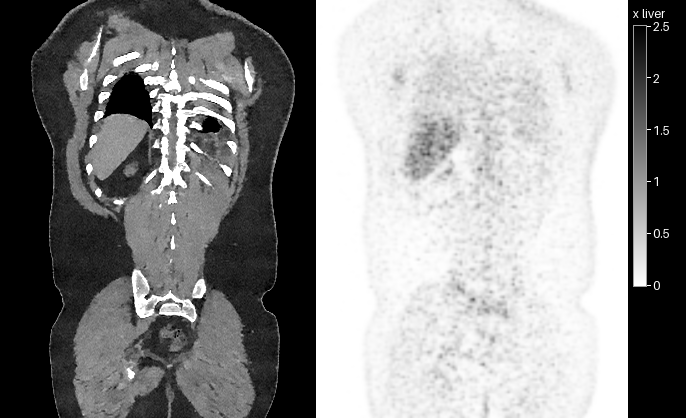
[18F]FDG PET/CT, coronal reformat; left: CT; right: PET, darker meaning more uptake.
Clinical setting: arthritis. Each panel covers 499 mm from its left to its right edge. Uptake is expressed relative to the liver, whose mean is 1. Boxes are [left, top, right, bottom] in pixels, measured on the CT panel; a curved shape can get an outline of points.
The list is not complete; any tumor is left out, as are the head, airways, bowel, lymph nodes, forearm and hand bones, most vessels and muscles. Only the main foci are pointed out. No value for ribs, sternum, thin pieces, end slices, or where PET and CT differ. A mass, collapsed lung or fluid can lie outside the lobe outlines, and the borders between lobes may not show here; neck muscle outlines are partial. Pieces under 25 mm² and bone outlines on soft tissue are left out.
The plane lies in the back part of the trunk.
Anatomy and uptake:
- Right kidney: [124, 164, 134, 174]
- Liver: [93, 114, 146, 178]; here 0.9 times the whole liver's mean
- Left lower lobe: [203, 118, 219, 129]
- Right lower lobe: [105, 70, 151, 125]; mean uptake 0.4 times the liver's
- Left deep back muscles: [173, 174, 221, 297] and [175, 49, 203, 92]; mean uptake 0.2 times the liver's
- Right deep back muscles: [127, 193, 170, 296] and [147, 44, 170, 78]; mean uptake 0.2 times the liver's
- Left gluteus maximus: [178, 293, 246, 417]; mean uptake 0.2 times the liver's
- Right gluteus maximus: [76, 279, 157, 417]; mean uptake 0.2 times the liver's
- Left ilium: [193, 278, 205, 297]; mean uptake 0.4 times the liver's
- Right ilium: [132, 269, 148, 312]; mean uptake 0.5 times the liver's
- Right ischium: [127, 367, 134, 379]
- Sacrum: [138, 290, 195, 321]; mean uptake 0.5 times the liver's
- Left scapula: [245, 65, 251, 88]
- Right scapula: outline 98,36 94,54 87,64 86,87 81,88 80,76 85,69 85,61 90,57
- Vertebrae (parts of 12 levels): [172, 48, 174, 53] and [171, 59, 174, 67] and [152, 63, 157, 69] and [169, 70, 176, 78] and [154, 75, 179, 90] and [189, 76, 193, 83] and [158, 91, 195, 107] and [161, 105, 170, 115] and [177, 108, 193, 122] and [161, 119, 168, 133] and [177, 119, 188, 140] and [161, 136, 167, 155] and [175, 138, 188, 159] and [159, 156, 189, 183] and [152, 179, 163, 193] and [182, 180, 186, 185] and [168, 190, 176, 202] and [171, 213, 174, 223] and [171, 235, 174, 247]; mean uptake 0.5 times the liver's
- Right ribs: [113, 53, 138, 65] and [136, 64, 150, 72] and [103, 76, 116, 85] and [144, 76, 153, 84] and [149, 89, 157, 97] and [98, 93, 109, 102] and [152, 101, 159, 112] and [94, 111, 102, 120] and [154, 120, 160, 128] and [90, 135, 95, 147] and [154, 140, 159, 147] and [86, 164, 91, 174] and [146, 170, 156, 182] and [96, 189, 100, 195] and [113, 200, 123, 203]
- Left ribs: [202, 80, 228, 94] and outline 196,93 210,93 217,96 219,99 227,101 231,112 228,112 223,105 214,103 212,100 196,97 and outline 194,106 203,106 214,114 232,121 234,132 215,115 195,113 193,110 and [190, 123, 201, 129] and [227, 141, 235, 153] and [190, 143, 199, 152] and [222, 165, 231, 175] and [197, 174, 207, 183]